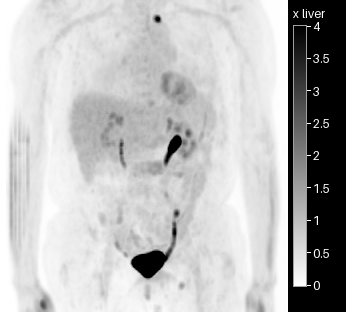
FDG PET of the trunk, maximum intensity projection, anterior view, shoulders to thighs, in inverted gray scale.
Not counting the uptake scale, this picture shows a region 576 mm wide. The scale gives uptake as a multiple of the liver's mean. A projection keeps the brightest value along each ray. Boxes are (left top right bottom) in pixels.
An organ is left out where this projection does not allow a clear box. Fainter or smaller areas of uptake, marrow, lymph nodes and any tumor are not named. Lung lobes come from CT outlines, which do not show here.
Heart, (126 64 198 112), up to 2.1 x liver. The liver is at (70 91 182 185), around 1.1 on the scale as projected. Right kidney (92 101 131 175): up to 3.1 x liver. The left kidney is at (163 111 201 172), peak above the display maximum of 4 x liver. The bladder is at (130 241 175 280), peak above the display maximum of 4 x liver.
A focus of increased uptake lies in the chest, left of the midline, at (152 14 162 22); peak above the display maximum of 4 x liver. There is a focus of increased uptake in or next to an elbow, forearm or hand (up to 2.8 x liver), at (39 299 46 310).
Further areas of uptake project over the abdomen or pelvis at (171 221 177 245) and (173 209 179 217); highest among them: peak above the display maximum of 4 x liver.